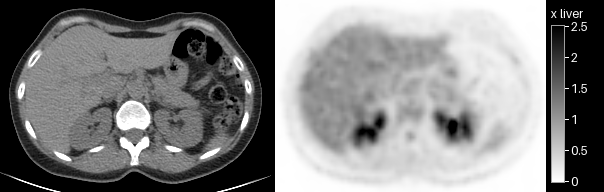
PET/CT with FDG, transverse slice; CT on the left, PET in inverted gray scale on the right.
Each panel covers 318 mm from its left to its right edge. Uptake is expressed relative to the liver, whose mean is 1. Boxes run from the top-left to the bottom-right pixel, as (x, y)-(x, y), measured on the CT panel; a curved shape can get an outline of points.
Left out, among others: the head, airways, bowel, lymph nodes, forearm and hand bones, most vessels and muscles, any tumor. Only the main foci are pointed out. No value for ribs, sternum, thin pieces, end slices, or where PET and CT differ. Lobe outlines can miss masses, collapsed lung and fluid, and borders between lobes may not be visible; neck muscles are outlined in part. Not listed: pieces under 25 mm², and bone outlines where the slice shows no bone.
The slice passes through the abdomen.
Left adrenal gland at (153, 96)-(163, 105). Right adrenal gland: (100, 98)-(111, 102). Left kidney (154, 108)-(202, 146): mean uptake 1.6 times the liver's. Right kidney, (71, 107)-(111, 147), mean uptake 1.8 times the liver's. Liver (25, 25)-(176, 152): here 1.0 times the whole liver's mean. Pancreas, (154, 79)-(198, 107), mean uptake 0.8 times the liver's. Spleen at (204, 130)-(229, 150). The stomach is at (163, 56)-(188, 88), mean uptake 0.8 times the liver's. The aorta is at (127, 80)-(146, 99), mean uptake 0.9 times the liver's. Inferior vena cava at (102, 85)-(120, 97). Left deep back muscles (140, 146)-(188, 171): mean uptake 0.4 times the liver's. Right deep back muscles (80, 147)-(128, 170): mean uptake 0.5 times the liver's. Vertebrae (parts of two levels) (116, 101)-(149, 129) and (143, 137)-(148, 145) and (120, 138)-(125, 144) and (122, 142)-(145, 164): mean uptake 0.9 times the liver's. Right ribs: (29, 50)-(40, 66) and (18, 83)-(23, 98) and (25, 121)-(34, 137) and (90, 146)-(103, 151) and (54, 152)-(70, 160). The left ribs are at (234, 57)-(243, 69) and (245, 80)-(250, 92) and (241, 112)-(247, 128) and (165, 146)-(180, 151) and (201, 148)-(219, 158).
On PET there is increased uptake at (164, 116)-(170, 122), (171, 120)-(182, 136) and (187, 122)-(193, 133), in or next to the left kidney (highest among them: peak over 2.5 x liver, where the scale ends). On PET there is increased uptake at (81, 117)-(108, 139), in or next to the right kidney (peak over 2.5 x liver, where the scale ends).